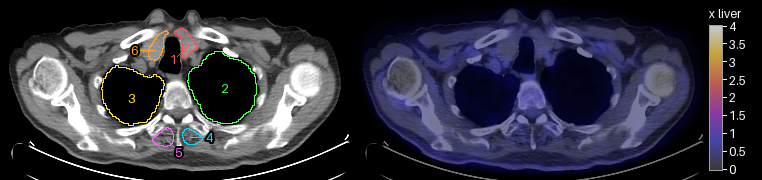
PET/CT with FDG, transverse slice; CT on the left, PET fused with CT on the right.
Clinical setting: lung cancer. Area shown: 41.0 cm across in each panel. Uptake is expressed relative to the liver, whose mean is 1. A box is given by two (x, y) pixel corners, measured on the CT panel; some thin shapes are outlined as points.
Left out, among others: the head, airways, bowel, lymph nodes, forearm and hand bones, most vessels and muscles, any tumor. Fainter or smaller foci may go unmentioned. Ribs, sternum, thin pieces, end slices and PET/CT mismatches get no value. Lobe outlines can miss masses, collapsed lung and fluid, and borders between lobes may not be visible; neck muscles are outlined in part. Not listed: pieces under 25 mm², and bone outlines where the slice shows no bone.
Chest.
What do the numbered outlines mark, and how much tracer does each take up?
1: left thyroid lobe, mean uptake 0.4 times the liver's
2: left upper lobe, mean uptake 0.2 times the liver's
3: right upper lobe, mean uptake 0.3 times the liver's
4: left deep back muscles, mean uptake 0.4 times the liver's
5: right deep back muscles, mean uptake 0.4 times the liver's
6: right thyroid lobe, mean uptake 0.3 times the liver's
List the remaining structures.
Left clavicle: (198, 28)-(228, 44)
Right clavicle: (120, 30)-(154, 48)
Left humerus: (288, 62)-(321, 99); mean uptake 0.1 times the liver's
Right humerus: (29, 55)-(68, 100); mean uptake 0.1 times the liver's
Left scapula: outline (286, 84) (305, 99) (302, 104) (294, 105) (290, 111) (292, 123) (284, 135) (287, 142) (269, 146) (274, 139) (274, 130) (261, 135) (259, 140) (227, 144) (233, 135) (241, 135) (273, 115); mean uptake 0.3 times the liver's
Right scapula: outline (69, 84) (73, 87) (84, 116) (91, 123) (106, 135) (129, 138) (133, 145) (120, 141) (107, 142) (89, 133) (88, 136) (96, 148) (79, 147) (77, 143) (81, 138) (67, 122) (67, 109) (63, 105) (51, 103); mean uptake 0.3 times the liver's
Vertebrae (parts of three levels): (168, 82)-(181, 86) and (164, 86)-(191, 109) and (183, 114)-(206, 135) and (163, 115)-(171, 121) and (167, 120)-(173, 123) and (149, 124)-(163, 135) and (177, 132)-(181, 148); mean uptake 0.6 times the liver's
Right ribs: (113, 56)-(126, 63) and (95, 77)-(101, 87) and (98, 106)-(105, 116) and outline (159, 114) (161, 114) (160, 118) (149, 131) (144, 129) (128, 135) (118, 132) (121, 129) (145, 125)
Left ribs: (223, 47)-(237, 57) and (253, 68)-(261, 78) and (257, 95)-(263, 106) and outline (196, 113) (214, 124) (222, 126) (241, 125) (245, 126) (246, 129) (239, 132) (227, 132) (212, 127) (208, 128)